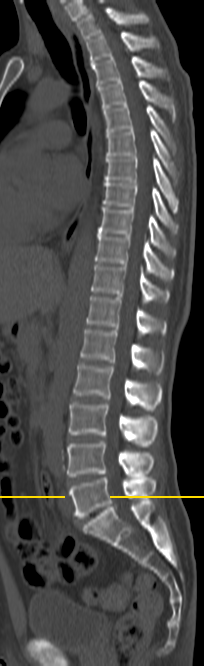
The yellow line on this side view shows where the following axial slice lies.
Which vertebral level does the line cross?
Level: L5.
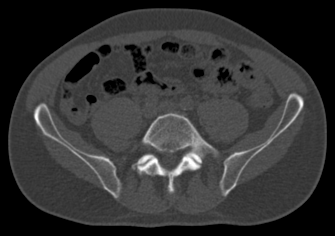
Transverse CT slice, bone window.
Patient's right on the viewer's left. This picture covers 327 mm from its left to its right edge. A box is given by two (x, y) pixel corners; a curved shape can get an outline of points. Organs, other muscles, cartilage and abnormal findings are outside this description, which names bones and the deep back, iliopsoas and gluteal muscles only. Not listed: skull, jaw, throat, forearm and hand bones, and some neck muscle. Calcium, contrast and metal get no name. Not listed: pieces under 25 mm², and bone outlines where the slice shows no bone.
| Structure | Location |
|---|---|
| L5 vertebra | (142, 114)-(215, 154) and outline (184, 157) (191, 158) (198, 164) (198, 168) (173, 176) (172, 191) (169, 191) (168, 174) (152, 176) (139, 173) (138, 167) (145, 166) (153, 158) (162, 169) (174, 171) |
| left ilium | outline (292, 92) (303, 98) (302, 109) (282, 134) (246, 163) (235, 185) (226, 196) (222, 196) (219, 181) (224, 173) (224, 160) (233, 152) (263, 143) (278, 125) (287, 97) |
| right ilium | outline (39, 103) (46, 104) (58, 131) (70, 143) (87, 154) (103, 155) (112, 161) (115, 176) (121, 183) (117, 199) (104, 188) (98, 175) (83, 160) (42, 133) (33, 117) (33, 110) |
| left deep back muscles | (179, 174)-(218, 211) |
| right deep back muscles | (126, 175)-(166, 211) |
| left gluteus medius | outline (296, 121) (300, 121) (300, 128) (285, 156) (262, 174) (242, 180) (246, 167) |
| right gluteus medius | outline (42, 137) (54, 141) (86, 164) (97, 178) (97, 185) (53, 159) (42, 145) |
| left psoas | (196, 100)-(245, 139) |
| left iliacus | outline (281, 104) (282, 113) (268, 136) (243, 148) (233, 148) (239, 140) (262, 126) |
| right psoas | (92, 98)-(141, 146) |
| right iliacus | outline (55, 118) (91, 143) (97, 151) (81, 148) (62, 136) |